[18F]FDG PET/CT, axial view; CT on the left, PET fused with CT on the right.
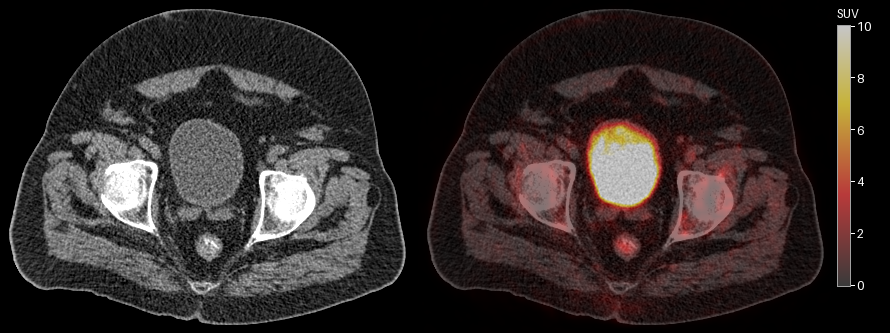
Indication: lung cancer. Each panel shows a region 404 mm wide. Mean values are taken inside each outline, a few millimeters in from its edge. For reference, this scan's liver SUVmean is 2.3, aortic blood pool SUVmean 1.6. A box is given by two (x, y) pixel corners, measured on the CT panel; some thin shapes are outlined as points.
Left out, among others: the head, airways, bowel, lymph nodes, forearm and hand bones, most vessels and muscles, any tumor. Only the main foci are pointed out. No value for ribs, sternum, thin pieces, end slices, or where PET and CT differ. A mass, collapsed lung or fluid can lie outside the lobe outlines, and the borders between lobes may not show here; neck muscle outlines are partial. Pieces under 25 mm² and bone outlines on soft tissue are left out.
The slice passes through the pelvis.
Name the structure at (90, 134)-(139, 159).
Right iliopsoas, SUVmean 1.0.
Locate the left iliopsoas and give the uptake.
At (278, 148)-(337, 171); SUVmean 1.1.
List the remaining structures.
Coccyx or lowest sacrum: (190, 282)-(216, 293)
Left femur: (277, 186)-(303, 214)
Urinary bladder: (169, 119)-(242, 204); peak above SUV 10, the top of the scale
Right gluteus maximus: (47, 225)-(174, 290); SUVmean 0.5
Left ilium and acetabulum: (247, 169)-(314, 245); SUVmean 1.3
Left external iliac or femoral artery: (275, 145)-(285, 153)
Left gluteus maximus: (229, 237)-(363, 296); SUVmean 0.6
Right ilium and acetabulum: (106, 159)-(157, 231); SUVmean 1.2
Right gluteus medius: (44, 174)-(85, 224); SUVmean 0.6
Right gluteus minimus: (77, 183)-(106, 216); SUVmean 0.8
Right femur: (101, 170)-(139, 206); SUVmean 0.8
Left external iliac or femoral vein: (266, 149)-(277, 162)
Right external iliac or femoral artery: (138, 135)-(151, 148)
Left gluteus minimus: outline (334, 180) (345, 183) (342, 198) (313, 230) (304, 231) (304, 225); SUVmean 1.0
Left gluteus medius: (317, 188)-(365, 242); SUVmean 0.8
Right external iliac or femoral vein: (147, 143)-(160, 158)